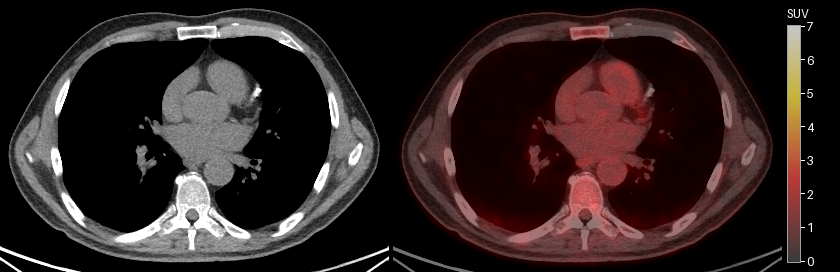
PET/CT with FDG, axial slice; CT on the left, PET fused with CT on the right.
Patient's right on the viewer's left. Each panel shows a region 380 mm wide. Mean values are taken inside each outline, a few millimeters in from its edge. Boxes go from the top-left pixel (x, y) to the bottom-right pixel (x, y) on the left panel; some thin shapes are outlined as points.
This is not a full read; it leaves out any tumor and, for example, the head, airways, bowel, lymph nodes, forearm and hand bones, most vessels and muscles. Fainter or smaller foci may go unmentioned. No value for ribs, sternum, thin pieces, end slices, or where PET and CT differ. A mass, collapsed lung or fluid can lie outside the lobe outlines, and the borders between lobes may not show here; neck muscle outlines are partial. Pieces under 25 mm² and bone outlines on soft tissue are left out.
The slice passes through the chest.
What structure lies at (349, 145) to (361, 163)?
Left scapula.
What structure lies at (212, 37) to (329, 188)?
Left upper lobe, SUVmean about 0.3.
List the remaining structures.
Left lower lobe: (216, 151) to (309, 229); SUVmean about 0.6
Right lower lobe: (62, 139) to (183, 232); SUVmean about 0.5
Left deep back muscles: (196, 231) to (236, 250); SUVmean about 1.0
Vertebrae (parts of two levels): (160, 175) to (223, 236) and (188, 230) to (194, 247); SUVmean about 1.9
Sternum: (177, 25) to (216, 39)
Left ribs: (282, 35) to (302, 52) and (329, 94) to (338, 127) and (314, 165) to (327, 191) and (210, 209) to (250, 238) and (272, 214) to (301, 236)
Right deep back muscles: (150, 230) to (187, 250); SUVmean about 0.9
Right atrium: (161, 73) to (190, 117); SUVmean about 1.5
Right upper lobe: outline (192, 39) (208, 42) (194, 61) (180, 72) (168, 65) (146, 65) (114, 75) (98, 76) (82, 84) (61, 113) (79, 69) (102, 49) (121, 43) (185, 42); SUVmean about 0.3
Right middle lobe: (59, 66) to (177, 158); SUVmean about 0.4
Right ventricle: (206, 60) to (247, 100); SUVmean about 1.7
Right ribs: (55, 83) to (67, 115) and (52, 150) to (62, 175) and (63, 195) to (84, 226) and (163, 206) to (174, 218) and outline (160, 220) (159, 228) (151, 234) (132, 241) (120, 241) (118, 239) (122, 235) (139, 231)
Left atrium: (172, 123) to (240, 158); SUVmean about 1.5
Aorta: (184, 91) to (223, 122) and (204, 157) to (234, 185); SUVmean about 1.5